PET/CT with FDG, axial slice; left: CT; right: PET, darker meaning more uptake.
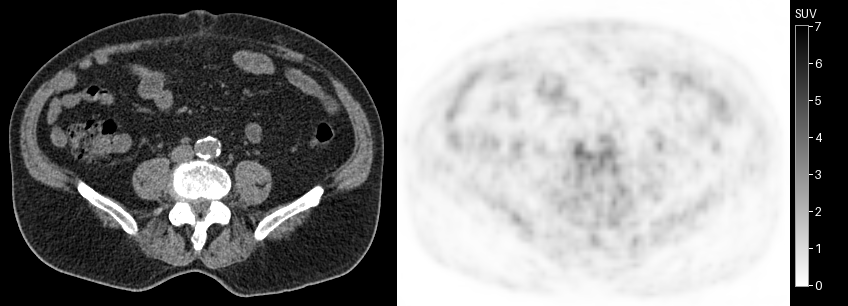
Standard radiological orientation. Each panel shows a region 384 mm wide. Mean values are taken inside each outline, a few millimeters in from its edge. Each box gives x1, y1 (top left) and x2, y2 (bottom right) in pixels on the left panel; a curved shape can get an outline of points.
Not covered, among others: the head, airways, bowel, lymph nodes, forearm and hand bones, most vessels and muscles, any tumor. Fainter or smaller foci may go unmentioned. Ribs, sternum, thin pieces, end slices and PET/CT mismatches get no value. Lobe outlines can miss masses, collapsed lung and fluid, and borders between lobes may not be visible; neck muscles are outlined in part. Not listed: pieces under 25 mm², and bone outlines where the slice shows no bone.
Lower abdomen, at the iliac crests.
On this slice:
- Aorta: x1=199 y1=139 x2=218 y2=153
- Inferior vena cava: x1=173 y1=145 x2=193 y2=159
- Left deep back muscles: x1=205 y1=227 x2=252 y2=266; SUVmean about 0.9
- Right deep back muscles: x1=141 y1=222 x2=190 y2=263; SUVmean about 0.9
- Left gluteus medius: x1=271 y1=214 x2=310 y2=239
- Right gluteus medius: x1=87 y1=207 x2=118 y2=229
- Left psoas: x1=234 y1=162 x2=269 y2=202; SUVmean about 1.1
- Right psoas: x1=134 y1=159 x2=167 y2=198; SUVmean about 1.0
- Left ilium: outline 318,185 323,188 323,193 315,206 288,216 263,238 254,238 257,225 265,217 287,207; SUVmean about 1.2
- Right ilium: outline 79,180 126,211 135,220 135,235 128,233 109,212 85,198 77,190; SUVmean about 1.4
- Vertebrae (parts of two levels): x1=174 y1=162 x2=230 y2=198 and x1=170 y1=202 x2=189 y2=224 and x1=211 y1=202 x2=230 y2=222 and outline 213,208 223,214 224,224 211,222 204,230 206,239 203,246 196,249 191,236 197,223 204,222 and x1=174 y1=210 x2=193 y2=224; SUVmean about 1.9